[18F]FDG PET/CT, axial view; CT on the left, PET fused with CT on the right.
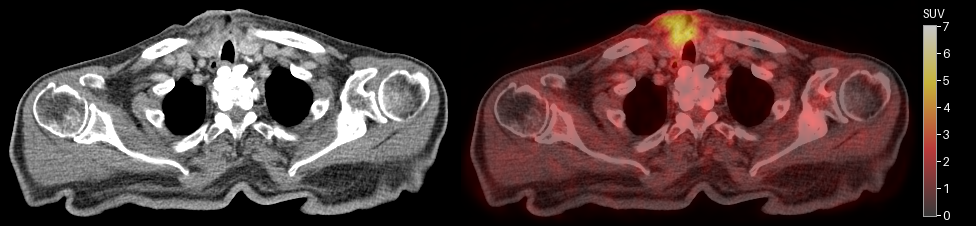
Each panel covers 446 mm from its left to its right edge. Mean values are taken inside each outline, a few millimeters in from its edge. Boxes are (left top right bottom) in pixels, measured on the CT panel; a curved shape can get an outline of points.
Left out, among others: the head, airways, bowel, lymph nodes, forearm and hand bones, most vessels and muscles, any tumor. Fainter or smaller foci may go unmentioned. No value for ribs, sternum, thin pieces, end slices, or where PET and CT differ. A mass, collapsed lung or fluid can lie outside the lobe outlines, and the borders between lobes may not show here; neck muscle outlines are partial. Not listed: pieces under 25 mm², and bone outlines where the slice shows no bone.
Lower neck and top of the chest.
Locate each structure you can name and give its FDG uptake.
On this slice:
Left upper lobe: (266 69 310 124); SUVmean about 0.6
Right upper lobe: (163 80 204 133); SUVmean about 0.6
Left thyroid lobe: (229 35 258 54)
Right thyroid lobe: (201 34 228 56)
Left deep back muscles: (243 131 271 159); SUVmean about 1.2
Right deep back muscles: (205 134 233 164); SUVmean about 1.2
Left clavicle: (248 30 323 52); SUVmean about 1.2
Right clavicle: (142 38 187 58); SUVmean about 1.2
Left humerus: (377 70 429 120); SUVmean about 0.7
Right humerus: (33 83 89 136); SUVmean about 0.7
Left scapula: outline 367,68 375,68 376,72 363,84 363,89 375,94 387,121 380,123 368,117 363,135 301,165 291,175 290,169 297,162 317,153 335,138 346,83 357,71; SUVmean about 1.6
Right scapula: outline 89,104 110,113 115,132 127,149 150,158 175,161 185,173 171,164 161,165 130,156 105,141 85,143 75,140 74,137 87,124 and (81 74 102 86); SUVmean about 1.4
Vertebrae (parts of three levels): (215 65 251 88) and (219 89 251 110) and (246 112 253 117) and outline 254,114 256,117 250,124 245,126 239,139 235,139 227,127 215,120 215,118 218,118 222,121 230,121 232,126 239,126 245,117 251,117 and (217 114 230 120) and (205 121 222 142) and (254 123 271 137); SUVmean about 1.7
Right ribs: (154 80 173 94) and (146 111 164 127) and outline 206,125 206,130 196,144 184,150 177,150 175,146 178,146 189,135 194,134
Left ribs: (291 66 310 79) and (254 89 257 97) and (311 101 327 119) and (270 126 293 139)
There is a focus of increased uptake in the lower neck or upper chest, near the midline, next to the right thyroid lobe (peak SUV 5.4 in this picture), at (201 15 234 44).